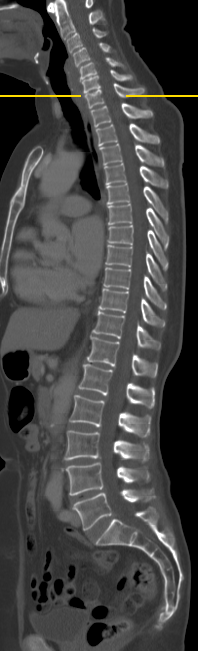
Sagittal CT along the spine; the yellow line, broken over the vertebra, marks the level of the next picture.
Level: C7.
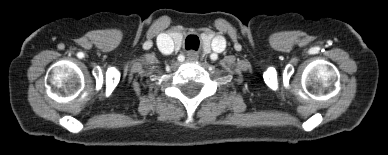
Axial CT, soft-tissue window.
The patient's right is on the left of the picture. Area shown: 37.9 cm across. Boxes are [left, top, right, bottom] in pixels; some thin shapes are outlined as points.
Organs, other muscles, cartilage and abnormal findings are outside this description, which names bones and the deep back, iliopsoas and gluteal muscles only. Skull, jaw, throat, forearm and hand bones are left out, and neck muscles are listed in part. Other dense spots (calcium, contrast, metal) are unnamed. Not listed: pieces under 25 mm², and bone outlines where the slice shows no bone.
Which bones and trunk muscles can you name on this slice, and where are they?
C7 vertebra: outline 184,64 201,67 211,81 231,76 228,82 218,84 213,93 200,101 190,115 185,105 166,90 176,88 187,99 192,99 207,84 205,82 175,82 167,76 160,82 152,79 173,74. Left clavicle at [264, 68, 278, 90]. The right clavicle is at [104, 67, 119, 95]. The left humerus is at [301, 59, 340, 101]. Right humerus at [45, 60, 84, 103]. Left scapula at [282, 66, 310, 99] and [303, 113, 322, 130]. Right scapula at [75, 68, 104, 100] and [59, 116, 81, 131]. Left deep back muscles: [196, 100, 222, 122]. The right deep back muscles are at [156, 100, 183, 120].